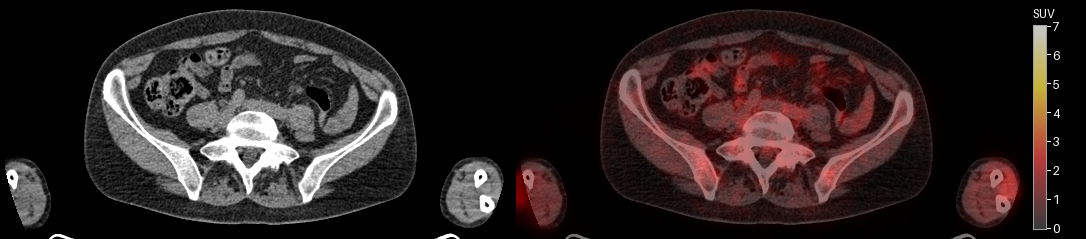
18F-FDG PET/CT, axial slice; CT on the left, PET fused with CT on the right.
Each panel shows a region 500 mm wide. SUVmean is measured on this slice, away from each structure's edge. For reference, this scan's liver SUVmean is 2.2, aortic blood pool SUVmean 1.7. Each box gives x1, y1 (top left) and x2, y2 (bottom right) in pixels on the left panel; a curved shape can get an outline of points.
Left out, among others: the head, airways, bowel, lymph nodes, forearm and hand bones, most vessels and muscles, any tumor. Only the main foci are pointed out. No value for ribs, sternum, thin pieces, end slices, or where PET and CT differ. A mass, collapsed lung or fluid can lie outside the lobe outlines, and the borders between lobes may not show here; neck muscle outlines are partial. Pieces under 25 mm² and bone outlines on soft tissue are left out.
Pelvic level.
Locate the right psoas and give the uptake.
At x1=186 y1=102 x2=219 y2=127; SUVmean 1.0.
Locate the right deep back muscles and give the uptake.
At x1=204 y1=172 x2=242 y2=204; SUVmean 0.7.
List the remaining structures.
Right iliac artery: x1=228 y1=90 x2=243 y2=106
Right gluteus maximus: x1=155 y1=179 x2=180 y2=192
Right iliacus: x1=144 y1=124 x2=182 y2=143
Vertebra: x1=228 y1=112 x2=277 y2=138; SUVmean 1.3
Left deep back muscles: x1=255 y1=175 x2=296 y2=206; SUVmean 0.6
Right gluteus medius: outline 106,108 111,108 140,138 165,156 173,165 174,175 151,171 127,155 109,131 104,115; SUVmean 0.8
Right iliac vein: x1=218 y1=107 x2=236 y2=124
Right ilium: outline 117,67 123,72 126,100 139,123 160,141 185,148 196,164 202,178 196,200 189,197 166,155 127,123 104,97 104,81; SUVmean 1.3
Left gluteus medius: outline 385,127 390,127 390,135 371,160 339,180 324,181 326,173 338,161; SUVmean 0.7
Left ilium: outline 386,88 390,88 396,98 394,120 332,163 320,178 310,200 303,203 298,182 306,168 317,156 336,152 360,136 374,120 381,93; SUVmean 1.3
Left iliac artery: x1=264 y1=102 x2=287 y2=118
Left psoas: x1=286 y1=105 x2=313 y2=138; SUVmean 0.8
Left iliacus: outline 357,130 360,132 356,137 333,151 317,152 317,148 321,145
Sacrum: outline 229,132 244,138 273,139 293,148 297,157 288,163 281,161 261,167 251,179 251,186 246,186 233,163 223,158 211,160 200,151 204,145; SUVmean 1.5
Left iliac vein: x1=244 y1=99 x2=279 y2=118